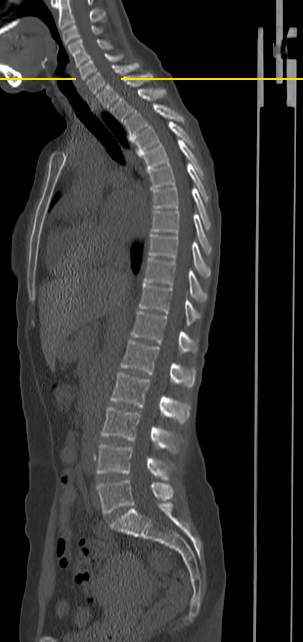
Sagittal CT along the spine; the yellow line, broken over the vertebra, marks the level of the next picture.
The slice is at C7.
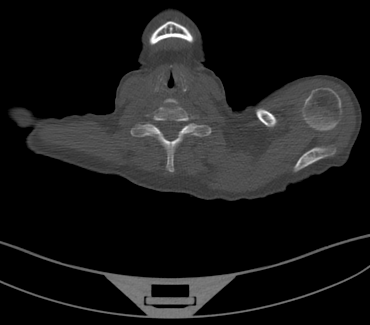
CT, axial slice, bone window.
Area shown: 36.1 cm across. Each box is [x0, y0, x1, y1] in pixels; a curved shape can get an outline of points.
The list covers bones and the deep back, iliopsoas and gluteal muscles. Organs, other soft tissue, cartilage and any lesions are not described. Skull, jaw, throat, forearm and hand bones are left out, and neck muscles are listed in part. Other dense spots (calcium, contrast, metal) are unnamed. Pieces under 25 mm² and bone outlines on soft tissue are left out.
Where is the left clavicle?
At [256, 108, 279, 127].
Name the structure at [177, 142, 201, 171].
Left paraspinal muscles.
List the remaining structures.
Left scapula: [294, 145, 332, 170]
Left humerus: [301, 88, 341, 132]
C7: [145, 107, 199, 120]
Part of T1: outline 138,124 154,125 168,141 179,138 183,127 189,124 207,125 210,132 201,137 190,132 182,134 181,141 174,147 173,171 169,171 166,169 168,152 157,134 141,137 131,134
Right paraspinal muscles: [135, 139, 162, 166]
Part of C6: [165, 98, 177, 103]